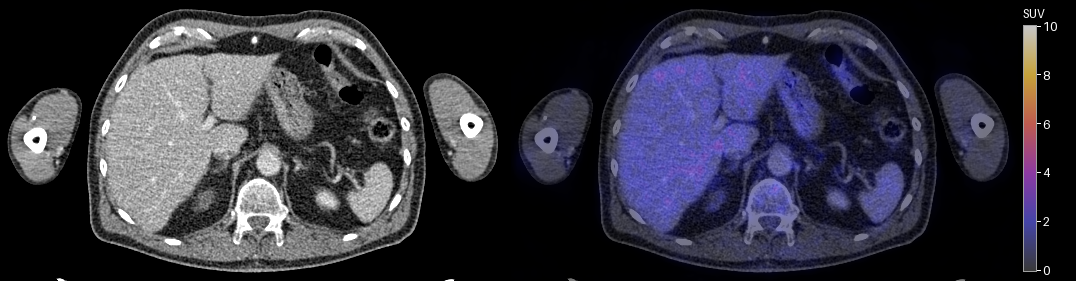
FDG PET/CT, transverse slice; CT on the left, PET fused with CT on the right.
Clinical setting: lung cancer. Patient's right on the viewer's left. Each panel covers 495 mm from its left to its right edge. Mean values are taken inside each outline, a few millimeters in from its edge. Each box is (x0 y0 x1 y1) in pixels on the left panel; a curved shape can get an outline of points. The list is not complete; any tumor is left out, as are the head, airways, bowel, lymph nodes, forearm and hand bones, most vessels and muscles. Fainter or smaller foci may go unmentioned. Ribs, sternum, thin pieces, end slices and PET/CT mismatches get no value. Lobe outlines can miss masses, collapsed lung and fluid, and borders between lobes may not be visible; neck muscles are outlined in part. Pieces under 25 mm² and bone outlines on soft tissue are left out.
Abdominal level.
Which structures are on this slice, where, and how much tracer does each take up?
On this slice:
- Left adrenal: (294 157 307 171)
- Right adrenal: (212 155 230 173)
- Left kidney: (315 189 339 210)
- Right kidney: (197 189 213 207)
- Liver: (106 52 277 231); mean SUV 1.8
- Spleen: (348 163 393 222); mean SUV 1.4
- Stomach with its contents: (264 66 313 139); mean SUV 1.5
- Aorta: (257 152 280 174); mean SUV 1.2
- IVC: (212 143 239 157)
- Portal or splenic vein: (201 115 214 128) and (337 166 344 173)
- Left paraspinal muscles: (264 232 340 259); mean SUV 0.6
- Right paraspinal muscles: (188 234 253 257); mean SUV 0.5
- Left humerus: (460 113 482 137); mean SUV 0.5
- Right humerus: (24 127 46 152); mean SUV 0.6
- Vertebra: (234 180 287 245); mean SUV 1.5
- Right ribs: (115 75 126 91) and (103 120 108 133) and (100 158 105 174) and (118 209 133 222) and (164 240 179 243)
- Left ribs: (386 81 396 96) and (401 118 408 130) and (405 149 410 163) and (391 195 400 208) and (345 234 356 239)